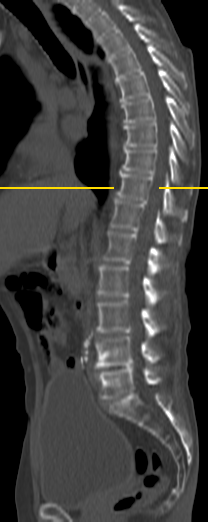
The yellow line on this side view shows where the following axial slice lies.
The line runs through the body of T11.
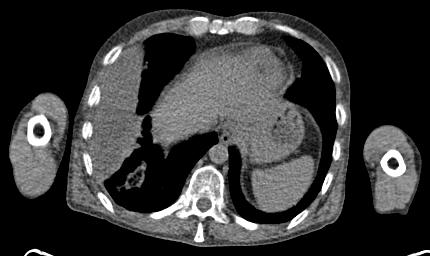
Axial CT, soft-tissue window.
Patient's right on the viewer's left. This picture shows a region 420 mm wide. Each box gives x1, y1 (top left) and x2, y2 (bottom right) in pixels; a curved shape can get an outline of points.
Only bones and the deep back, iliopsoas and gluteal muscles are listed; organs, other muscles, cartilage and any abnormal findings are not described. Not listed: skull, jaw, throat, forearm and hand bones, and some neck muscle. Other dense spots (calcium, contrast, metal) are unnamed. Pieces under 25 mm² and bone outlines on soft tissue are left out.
Structures:
- Part of T10: x1=194 y1=223 x2=203 y2=241
- T11: x1=176 y1=166 x2=227 y2=222
- Left rib 6: x1=327 y1=59 x2=340 y2=81
- Left rib 7: x1=336 y1=106 x2=344 y2=124
- Left rib 8: x1=333 y1=142 x2=338 y2=159
- Left rib 9: x1=322 y1=174 x2=330 y2=193
- Left rib 10: x1=287 y1=211 x2=306 y2=228
- Left rib 11: x1=236 y1=216 x2=256 y2=229
- Right rib 6: x1=103 y1=48 x2=119 y2=64
- Right rib 7: x1=88 y1=86 x2=99 y2=105
- Right rib 8: x1=83 y1=123 x2=92 y2=138
- Right rib 9: x1=83 y1=154 x2=92 y2=174
- Right rib 10: x1=99 y1=192 x2=113 y2=211
- Right rib 11: x1=153 y1=196 x2=185 y2=218
- Sternum: x1=213 y1=21 x2=232 y2=33
- Left humerus: x1=381 y1=150 x2=405 y2=176
- Right humerus: x1=27 y1=115 x2=50 y2=146
- Left paraspinal muscles: x1=205 y1=222 x2=252 y2=239
- Right paraspinal muscles: x1=157 y1=217 x2=195 y2=235